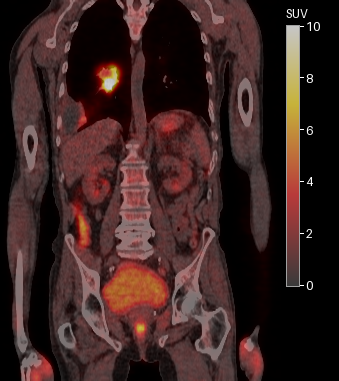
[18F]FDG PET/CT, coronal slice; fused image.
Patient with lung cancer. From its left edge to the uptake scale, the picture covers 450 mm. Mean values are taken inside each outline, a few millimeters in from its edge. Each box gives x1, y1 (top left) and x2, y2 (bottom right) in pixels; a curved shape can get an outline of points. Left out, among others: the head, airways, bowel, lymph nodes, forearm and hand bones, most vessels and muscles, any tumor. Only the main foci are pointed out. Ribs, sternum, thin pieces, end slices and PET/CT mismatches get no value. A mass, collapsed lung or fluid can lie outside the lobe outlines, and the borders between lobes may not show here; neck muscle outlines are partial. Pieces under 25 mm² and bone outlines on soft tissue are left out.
The plane lies in the middle of the trunk.
Structures:
Left adrenal gland: x1=155 y1=130 x2=160 y2=153
Right adrenal gland: x1=110 y1=137 x2=115 y2=144
Urinary bladder: x1=107 y1=265 x2=166 y2=309; peak SUV 5.7 in this picture
Left kidney: x1=157 y1=156 x2=192 y2=192; SUVmean 1.8
Right kidney: x1=81 y1=154 x2=115 y2=204; SUVmean 1.8
Liver: x1=62 y1=118 x2=117 y2=185; SUVmean 1.4
Left lower lobe: x1=142 y1=2 x2=209 y2=123; SUVmean 0.3
Right lower lobe: x1=66 y1=26 x2=129 y2=132; SUVmean 0.3
Left upper lobe: outline 161,0 173,0 174,2 181,4 182,7 189,13 196,27 189,20 187,15 182,12 174,3 165,3
Right upper lobe: x1=71 y1=0 x2=124 y2=48; SUVmean 0.2
Spleen: x1=175 y1=111 x2=209 y2=166; SUVmean 1.4
Stomach: x1=154 y1=114 x2=181 y2=129; SUVmean 2.4
Aorta: x1=130 y1=53 x2=146 y2=142; SUVmean 1.0
Left iliac vein: x1=154 y1=248 x2=168 y2=269
Right iliac vein: x1=109 y1=255 x2=114 y2=262
Left gluteus medius: x1=208 y1=240 x2=226 y2=303; SUVmean 1.0
Right gluteus medius: x1=55 y1=244 x2=73 y2=318; SUVmean 0.7
Left gluteus minimus: x1=198 y1=257 x2=214 y2=305; SUVmean 0.7
Right gluteus minimus: x1=74 y1=268 x2=81 y2=311; SUVmean 0.8
Left iliopsoas: outline 151,190 154,191 162,215 167,221 174,244 174,254 184,255 185,253 190,253 200,242 195,258 181,269 176,269 173,266 171,259 160,249 155,239 155,227 151,219 153,206 149,202; SUVmean 0.9
Right psoas: x1=100 y1=176 x2=120 y2=249; SUVmean 1.0
Right iliopsoas: x1=76 y1=244 x2=100 y2=267; SUVmean 1.2
Left ilium and acetabulum: outline 204,227 209,227 214,234 207,242 197,268 196,284 200,297 195,301 188,301 182,306 187,315 186,320 172,324 172,297 175,290 175,276 177,272 187,267 196,258 201,247; SUVmean 0.9
Left inferior pubic (ischiopubic) ramus and ischium: x1=158 y1=334 x2=167 y2=346
Right ilium, acetabulum and ischium: outline 66,233 71,233 73,236 73,247 82,262 87,267 96,270 99,276 98,296 103,308 103,318 106,323 108,337 120,343 118,352 93,331 82,312 82,276 76,257 69,249 65,239; SUVmean 0.8
Sacrum: x1=119 y1=251 x2=148 y2=258
Left femur: x1=181 y1=297 x2=229 y2=359; SUVmean 0.5
Right femur: x1=58 y1=323 x2=74 y2=348; SUVmean 0.2
Left humerus: x1=238 y1=77 x2=251 y2=127; SUVmean 0.6
Right humerus: x1=23 y1=124 x2=36 y2=170; SUVmean 0.6
Left scapula: outline 204,0 208,0 210,2 212,12 215,15 220,15 223,19 222,22 213,22 210,8 208,7 207,2
Right scapula: outline 66,0 75,1 72,2 70,8 65,11 59,22 56,24 54,46 53,48 48,48 46,46 46,41 54,35 55,24 60,15 69,5 69,2
Vertebrae (parts of 8 levels): x1=125 y1=0 x2=148 y2=22 and x1=127 y1=21 x2=144 y2=37 and x1=132 y1=38 x2=138 y2=40 and x1=121 y1=145 x2=144 y2=162 and x1=121 y1=165 x2=148 y2=185 and x1=121 y1=188 x2=148 y2=207 and x1=115 y1=212 x2=152 y2=232 and x1=116 y1=231 x2=153 y2=249; SUVmean 1.6
Right ribs: x1=83 y1=0 x2=95 y2=8 and x1=118 y1=0 x2=122 y2=7 and x1=69 y1=23 x2=77 y2=31 and x1=65 y1=41 x2=70 y2=52 and x1=62 y1=62 x2=67 y2=72 and x1=60 y1=83 x2=63 y2=95 and x1=57 y1=116 x2=61 y2=129 and x1=57 y1=137 x2=59 y2=145 and x1=60 y1=173 x2=63 y2=179
Left ribs: x1=147 y1=4 x2=153 y2=10 and x1=190 y1=11 x2=198 y2=20 and x1=200 y1=32 x2=206 y2=42 and x1=204 y1=53 x2=209 y2=61 and x1=206 y1=71 x2=211 y2=83 and x1=208 y1=99 x2=212 y2=121 and x1=212 y1=133 x2=216 y2=140 and x1=208 y1=150 x2=216 y2=172 and x1=207 y1=188 x2=209 y2=196
There is a focus of increased uptake in the right lung field, in or next to the right lower lobe (peak above SUV 10, the top of the scale), at x1=96 y1=62 x2=121 y2=95.
There is increased uptake outside the named organs at x1=77 y1=214 x2=87 y2=245 and x1=135 y1=323 x2=144 y2=333 (brightest of these: peak SUV 7.3 in this picture).